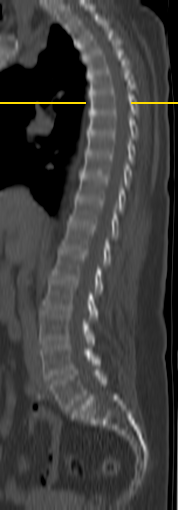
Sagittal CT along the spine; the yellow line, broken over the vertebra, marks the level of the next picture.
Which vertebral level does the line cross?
The line runs through the body of T6.
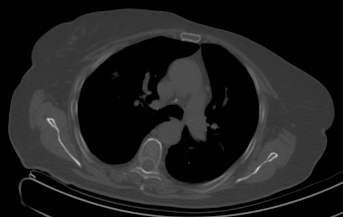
CT, axial slice, bone window.
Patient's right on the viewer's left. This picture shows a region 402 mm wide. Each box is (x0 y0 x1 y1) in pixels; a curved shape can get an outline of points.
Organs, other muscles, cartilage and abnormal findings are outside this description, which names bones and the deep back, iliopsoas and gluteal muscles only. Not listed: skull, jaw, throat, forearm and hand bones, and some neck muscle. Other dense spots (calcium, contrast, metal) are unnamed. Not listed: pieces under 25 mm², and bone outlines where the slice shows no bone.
Labeled structures:
- T6 vertebra: (127 139 165 182)
- Left 3rd rib: (246 65 258 91)
- Left 4th rib: (259 103 263 122)
- Left 5th rib: (243 139 255 160)
- Left 6th rib: outline 227,172 229,172 229,175 213,188 205,191 193,190 217,179
- Right 3rd rib: (92 54 108 69)
- Right 4th rib: (75 79 82 91)
- Right 5th rib: (71 101 76 118)
- Right 6th rib: (76 132 91 161)
- Sternum: (181 32 200 42)
- Left scapula: (238 152 277 181)
- Right scapula: (47 118 79 165)
- Left deep back muscles: (147 179 169 193)
- Right deep back muscles: (115 173 140 185)